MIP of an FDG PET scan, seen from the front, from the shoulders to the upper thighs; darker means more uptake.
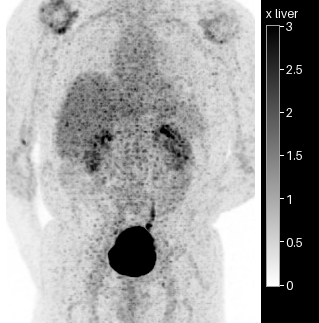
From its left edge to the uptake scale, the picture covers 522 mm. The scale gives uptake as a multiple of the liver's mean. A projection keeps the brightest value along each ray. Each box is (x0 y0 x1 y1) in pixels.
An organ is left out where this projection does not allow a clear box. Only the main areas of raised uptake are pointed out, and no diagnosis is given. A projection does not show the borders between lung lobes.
Liver, (54 72 158 165), projected value about 1.5 x the liver's mean. The left kidney is at (147 117 194 179), peak above 3 times the liver's mean, the top of the scale. The right kidney is at (78 124 115 178), peak above 3 times the liver's mean, the top of the scale. The urinary bladder is at (106 225 157 277), peak above 3 times the liver's mean, the top of the scale.
Focal uptake over the right humerus, at (46 19 72 35): peak above 3 times the liver's mean, the top of the scale. A focus of increased uptake lies at the level of the lower neck, 17 cm right of the midline, at (51 0 67 11); peak uptake 2.2 times the liver's mean.
There is also increased uptake at (144 206 155 232) on this projection (peak above 3 times the liver's mean, the top of the scale).